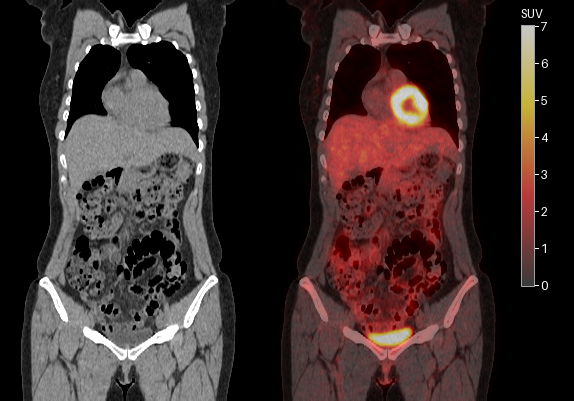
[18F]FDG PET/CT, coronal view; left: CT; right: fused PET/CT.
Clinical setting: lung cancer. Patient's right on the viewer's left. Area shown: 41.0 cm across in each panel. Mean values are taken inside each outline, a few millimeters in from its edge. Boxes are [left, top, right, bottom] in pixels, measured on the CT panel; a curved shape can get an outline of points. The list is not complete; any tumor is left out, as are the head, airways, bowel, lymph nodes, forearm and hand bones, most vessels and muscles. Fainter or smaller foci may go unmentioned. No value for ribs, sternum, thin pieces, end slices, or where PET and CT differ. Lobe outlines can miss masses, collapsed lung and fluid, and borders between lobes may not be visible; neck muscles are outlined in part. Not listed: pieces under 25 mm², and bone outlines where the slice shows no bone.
The plane lies in the front part of the trunk.
Urinary bladder, [108, 328, 151, 346], peak above SUV 7, the top of the scale. The gallbladder is at [90, 171, 100, 177]. The liver is at [65, 116, 187, 194], SUVmean 2.3. Left lower lobe: [172, 114, 196, 143]. The right lower lobe is at [65, 124, 71, 134]. The right middle lobe is at [67, 82, 106, 123], SUVmean 0.4. The left upper lobe is at [127, 41, 195, 123], SUVmean 0.4. Right upper lobe, [73, 45, 119, 87], SUVmean 0.4. Pancreas, [118, 172, 141, 190], SUVmean 1.9. Spleen [185, 139, 193, 155]: SUVmean 1.6. Stomach [142, 152, 181, 177]: SUVmean 1.1. Myocardium outline 143,86 156,88 168,103 170,119 167,125 162,128 157,128 156,130 148,128 141,123 135,113 134,97 136,92: above SUV 7, the top of the scale. The right atrium is at [102, 79, 116, 110], SUVmean 1.2. Left ventricle, [140, 92, 165, 125], SUVmean 5.0. Right ventricle [112, 77, 147, 130]: SUVmean 1.7. The left external iliac artery is at [159, 309, 163, 316]. The right external iliac artery is at [88, 309, 92, 316]. Left external iliac or femoral vein at [155, 315, 163, 327]. Right external iliac or femoral vein: [89, 317, 93, 327]. Pulmonary artery [129, 69, 144, 80]: SUVmean 1.2. Left gluteus medius [201, 290, 218, 333]: SUVmean 0.5. Left gluteus minimus, [195, 294, 209, 336], SUVmean 0.5. Right gluteus minimus [44, 292, 56, 319]: SUVmean 0.6. Left iliopsoas, outline 202,281 203,284 198,295 187,307 180,321 178,323 166,323 164,318 166,305 175,304 and [173, 339, 193, 366], SUVmean 0.5. Right iliopsoas [58, 290, 87, 333] and [60, 339, 76, 359]: SUVmean 0.6. Left acetabulum and pubic bone outline 168,326 175,326 170,338 166,338 161,342 152,342 142,349 135,359 129,359 128,349 145,341 157,332 165,330: SUVmean 1.5. Left ilium outline 210,275 215,275 217,282 205,290 192,321 185,327 183,323 185,315: SUVmean 1.5. Right pubic bone outline 84,328 103,335 105,339 109,339 114,345 125,350 125,357 119,359 102,342 96,342 85,334: SUVmean 1.4. Right ilium, outline 43,277 48,277 64,309 66,319 61,318 48,290 40,286 39,281, SUVmean 1.5. The left clavicle is at [138, 24, 150, 38], SUVmean 0.7. Right clavicle: [109, 24, 118, 36]. Sternum: [112, 32, 142, 46]. Right ribs: [101, 39, 103, 44] and [86, 47, 90, 53] and [75, 64, 78, 70] and [69, 81, 72, 87] and [66, 97, 70, 104] and [63, 111, 67, 121] and [59, 131, 64, 140] and [61, 156, 65, 168] and [62, 176, 64, 179]. Left ribs: [155, 37, 159, 42] and [172, 41, 177, 48] and [187, 54, 190, 63] and [192, 69, 195, 78] and [194, 84, 196, 93] and [196, 103, 198, 110] and [197, 120, 200, 128] and [199, 141, 201, 151] and [196, 163, 200, 173].